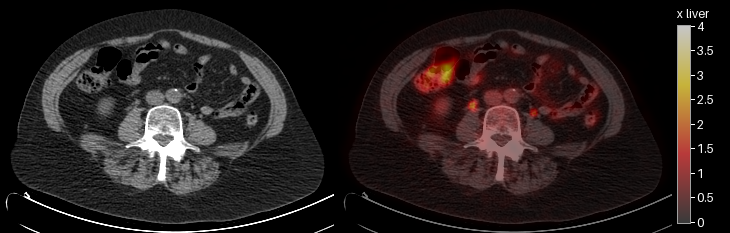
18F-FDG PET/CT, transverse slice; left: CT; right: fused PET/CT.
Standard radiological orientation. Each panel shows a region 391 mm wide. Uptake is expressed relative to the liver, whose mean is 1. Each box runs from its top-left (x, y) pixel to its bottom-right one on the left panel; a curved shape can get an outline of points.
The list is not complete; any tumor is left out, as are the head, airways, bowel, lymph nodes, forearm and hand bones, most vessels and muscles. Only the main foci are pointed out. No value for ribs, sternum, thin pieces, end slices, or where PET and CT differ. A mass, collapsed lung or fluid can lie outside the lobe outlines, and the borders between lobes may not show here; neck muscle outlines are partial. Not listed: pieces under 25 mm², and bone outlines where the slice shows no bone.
Abdomen.
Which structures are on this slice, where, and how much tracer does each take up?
[{"structure": "right kidney", "location": "(97, 97) to (112, 114)"}, {"structure": "aorta", "location": "(165, 88) to (181, 103)"}, {"structure": "IVC", "location": "(146, 91) to (163, 104)", "uptake": "about 0.8 x liver"}, {"structure": "left paraspinal muscles", "location": "(169, 157) to (217, 193)", "uptake": "about 0.2 x liver"}, {"structure": "right paraspinal muscles", "location": "(104, 152) to (157, 187)", "uptake": "about 0.3 x liver"}, {"structure": "left psoas muscle", "location": "(188, 116) to (213, 144)", "uptake": "about 0.2 x liver"}, {"structure": "right psoas muscle", "location": "(118, 109) to (141, 141)", "uptake": "about 0.3 x liver"}, {"structure": "vertebrae (parts of two levels)", "location": "outline (158, 106) (168, 106) (178, 111) (182, 137) (199, 150) (186, 148) (179, 157) (170, 150) (165, 156) (163, 179) (158, 179) (161, 158) (157, 150) (135, 145) (126, 146) (143, 137) (148, 112) and (168, 151) to (177, 159)", "uptake": "about 0.7 x liver"}]
There is increased uptake outside the named organs at (103, 64) to (114, 82) and (90, 68) to (96, 75) (brightest of these: up to 3.0 x liver). Uptake is also increased at (132, 103) to (136, 107) (up to 2.2 x liver).